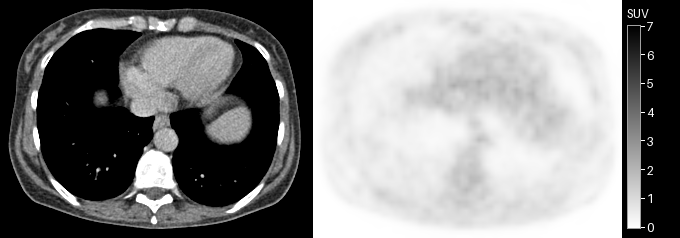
FDG PET/CT, transverse slice; CT on the left, PET in inverted gray scale on the right.
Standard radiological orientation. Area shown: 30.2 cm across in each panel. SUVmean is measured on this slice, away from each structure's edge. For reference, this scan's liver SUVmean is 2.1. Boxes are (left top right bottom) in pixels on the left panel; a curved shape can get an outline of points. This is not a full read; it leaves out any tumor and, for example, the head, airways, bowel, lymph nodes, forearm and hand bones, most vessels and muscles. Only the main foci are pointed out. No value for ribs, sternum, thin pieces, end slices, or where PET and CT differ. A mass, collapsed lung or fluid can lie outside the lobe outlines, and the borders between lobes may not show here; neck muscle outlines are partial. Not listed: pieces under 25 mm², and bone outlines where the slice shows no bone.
Lower chest and upper abdomen.
The left lower lobe is at (170 83 279 205) and (238 43 254 65), SUVmean 0.5, well below the liver. The right lower lobe is at (37 74 153 199), SUVmean 0.5, well below the liver. Right middle lobe (43 29 140 84): SUVmean 0.4, well below the liver. Left upper lobe: (232 48 273 85) and (237 40 248 45). Spleen: (212 109 245 138). Myocardium, (177 39 234 101), SUVmean 1.6, below the liver. The right atrium is at (121 69 159 104), SUVmean 1.6, below the liver. Left ventricle, (200 45 229 78), SUVmean 1.1, below the liver. Right ventricle (138 35 211 88): SUVmean 1.3, below the liver. Aorta, (154 128 177 151), SUVmean 1.2, below the liver. Inferior vena cava: (130 99 156 116). Left deep back muscles, (160 206 202 222), SUVmean 0.8. Right deep back muscles (109 205 149 221): SUVmean 0.9. Sternum: (152 22 166 30). The vertebrae (parts of two levels) are at (137 151 173 188) and (137 196 171 211) and (152 216 156 222). The right ribs are at (75 22 91 31) and (41 52 51 68) and (32 92 37 108) and (33 128 39 150) and (52 180 79 205). The left ribs are at (255 43 268 59) and (275 80 282 98) and (277 123 283 144) and (171 183 175 191) and (226 186 260 211).